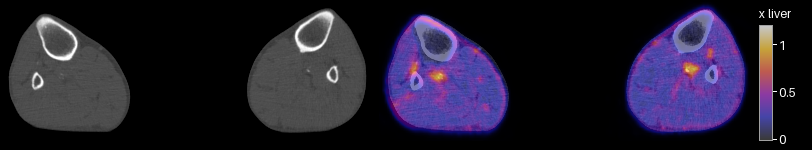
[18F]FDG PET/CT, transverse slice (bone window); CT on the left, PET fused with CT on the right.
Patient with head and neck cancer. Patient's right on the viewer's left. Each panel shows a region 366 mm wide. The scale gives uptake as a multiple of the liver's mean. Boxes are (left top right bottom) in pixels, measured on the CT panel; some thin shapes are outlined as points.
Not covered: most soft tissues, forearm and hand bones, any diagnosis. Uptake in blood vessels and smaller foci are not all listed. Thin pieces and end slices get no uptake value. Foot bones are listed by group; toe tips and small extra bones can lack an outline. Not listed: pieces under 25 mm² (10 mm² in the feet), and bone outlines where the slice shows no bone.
Lower legs.
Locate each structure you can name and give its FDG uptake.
Left fibula: (326 65 338 83). Right fibula: (31 72 43 90). Left tibia (294 10 334 53): mean uptake 0.1 times the liver's. The right tibia is at (36 16 77 61), mean uptake 0.1 times the liver's.